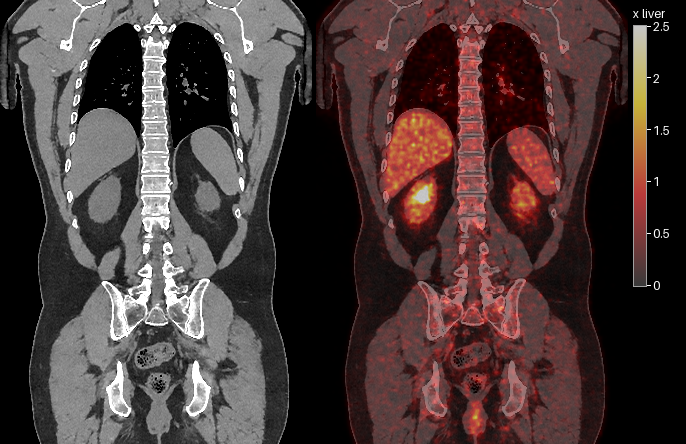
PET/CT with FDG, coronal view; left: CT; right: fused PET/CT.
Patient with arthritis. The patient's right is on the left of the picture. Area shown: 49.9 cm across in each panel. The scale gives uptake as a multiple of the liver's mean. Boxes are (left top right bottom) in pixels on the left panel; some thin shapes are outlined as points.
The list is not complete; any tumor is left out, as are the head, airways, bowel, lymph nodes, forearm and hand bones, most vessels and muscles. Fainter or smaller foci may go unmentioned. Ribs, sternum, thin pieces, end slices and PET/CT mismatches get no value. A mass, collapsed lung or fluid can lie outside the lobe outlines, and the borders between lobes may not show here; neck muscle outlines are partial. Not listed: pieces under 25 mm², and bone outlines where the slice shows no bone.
The plane lies in the back part of the trunk.
Structures:
- Left kidney: (194 180 220 213); mean uptake 1.0 times the liver's
- Right kidney: (88 174 120 222); mean uptake 1.9 times the liver's
- Liver: (69 108 134 195); here 1.1 times the whole liver's mean
- Left lower lobe: (166 51 231 145); mean uptake 0.3 times the liver's
- Right lower lobe: (77 49 141 134); mean uptake 0.2 times the liver's
- Left upper lobe: (168 21 228 93); mean uptake 0.2 times the liver's
- Right upper lobe: (89 23 140 65); mean uptake 0.2 times the liver's
- Spleen: (190 126 237 194); mean uptake 0.8 times the liver's
- Left deep back muscles: (158 0 177 22); mean uptake 0.4 times the liver's
- Right deep back muscles: (133 0 153 23); mean uptake 0.3 times the liver's
- Left gluteus maximus: (216 318 262 443); mean uptake 0.2 times the liver's
- Right gluteus maximus: (51 318 95 443); mean uptake 0.2 times the liver's
- Left gluteus medius: (204 284 231 352); mean uptake 0.2 times the liver's
- Right gluteus medius: (83 285 109 342); mean uptake 0.2 times the liver's
- Left psoas: (171 205 187 253); mean uptake 0.3 times the liver's
- Right psoas: (124 200 140 267); mean uptake 0.2 times the liver's
- Left ilium: (187 278 209 338); mean uptake 0.5 times the liver's
- Left ischium: (186 358 209 415); mean uptake 0.4 times the liver's
- Right ilium: (101 280 126 340); mean uptake 0.5 times the liver's
- Right ischium: (105 360 130 415); mean uptake 0.4 times the liver's
- Sacrum: (121 294 189 333); mean uptake 0.5 times the liver's
- Left scapula: outline 239,1 237,5 235,6 235,10 237,11 237,14 240,16 240,18 242,19 242,27 243,28 243,34 244,35 244,37 248,39 251,39 251,43 252,45 251,46 251,49 250,49 248,52 245,52 245,50 244,49 244,45 243,44 243,30 241,29 240,19 238,17 238,15 236,14 236,11 230,8 231,8 232,6 234,6 237,4 and (208 0 228 8)
- Right scapula: outline 74,0 76,0 77,1 78,1 78,3 79,4 82,4 83,5 89,5 90,4 94,4 95,3 96,3 98,0 104,0 103,1 103,2 102,2 101,3 95,3 92,5 88,5 87,6 87,7 84,8 80,11 80,13 78,15 78,17 77,17 76,18 76,19 75,20 75,22 74,23 74,25 73,26 73,29 72,30 72,34 71,35 71,45 70,46 70,48 69,48 68,49 66,49 65,48 62,48 61,47 61,46 60,45 60,41 62,39 62,38 64,38 65,39 66,38 68,38 69,37 69,36 71,33 71,31 72,30 72,26 73,25 73,20 76,17 76,16 79,14 79,10 80,9 80,8 79,7 79,5 78,4 77,4
- Vertebrae (parts of 17 levels): (154 0 157 4) and (147 11 163 23) and (144 24 153 30) and (159 25 167 33) and (147 35 151 40) and (159 35 165 40) and (143 41 164 58) and (142 58 164 72) and (142 74 164 87) and (142 88 164 102) and (142 103 165 117) and (142 120 167 134) and (141 136 167 152) and (141 155 168 170) and (140 174 169 190) and (141 194 169 213) and (142 216 168 235) and (143 241 148 252) and (164 241 171 252) and (163 260 181 275) and (138 264 150 275) and (128 278 148 294) and (165 278 187 295); mean uptake 0.6 times the liver's
- Right ribs: (134 24 139 30) and (90 39 99 49) and (141 39 145 47) and (80 60 86 70) and (76 78 81 87) and (73 95 79 105) and (71 111 76 123) and (69 133 74 144) and (65 159 69 170) and (68 190 71 200) and (73 219 76 227)
- Left ribs: (169 25 174 30) and (214 33 222 42) and (165 40 167 48) and (224 53 229 60) and (228 70 234 79) and (230 86 234 97) and (230 103 236 114) and (233 123 238 135) and (237 149 241 160) and (239 178 243 189) and (235 209 239 217)
On PET there is increased uptake at (96 186 112 203), in or next to the right kidney (peak above 2.5 times the liver's mean, the top of the scale).